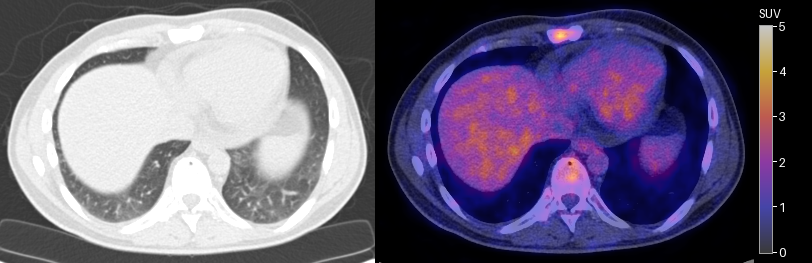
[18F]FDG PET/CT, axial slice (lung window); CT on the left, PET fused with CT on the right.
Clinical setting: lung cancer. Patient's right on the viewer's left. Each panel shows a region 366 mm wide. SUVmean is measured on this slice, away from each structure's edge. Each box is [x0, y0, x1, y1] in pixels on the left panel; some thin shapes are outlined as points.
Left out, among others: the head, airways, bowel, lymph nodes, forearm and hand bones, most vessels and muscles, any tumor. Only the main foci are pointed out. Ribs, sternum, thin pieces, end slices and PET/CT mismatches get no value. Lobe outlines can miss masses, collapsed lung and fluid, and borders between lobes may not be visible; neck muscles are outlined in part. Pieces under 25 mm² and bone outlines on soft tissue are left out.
Level of the lung bases and upper abdomen.
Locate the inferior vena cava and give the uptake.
At [158, 113, 194, 138]; SUVmean 1.6, below the liver.
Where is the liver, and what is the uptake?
At [60, 67, 166, 188]; SUVmean 2.3.
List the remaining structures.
Left ribs: [300, 48, 323, 75] and [329, 101, 337, 127] and [323, 142, 333, 172] and outline 213,189 225,205 249,227 235,225 222,216 209,199 and [275, 201, 313, 231]
Right deep back muscles: [147, 218, 188, 240]; SUVmean 0.7
Right lower lobe: outline 67,82 71,84 57,113 60,147 74,174 90,187 103,192 123,189 135,177 152,147 172,139 189,141 169,164 162,192 148,211 129,220 101,220 87,212 67,188 52,132 53,112; SUVmean 0.7, well below the liver
Aorta: [207, 150, 229, 174]; SUVmean 1.5, below the liver
Right ribs: [98, 47, 106, 51] and [56, 65, 74, 91] and [43, 112, 51, 132] and [47, 144, 57, 166] and [63, 187, 88, 220] and outline 169,187 173,197 158,213 156,220 137,231 124,232 126,227 151,212
Right scapula: [33, 157, 43, 174]
Myocardium: outline 263,48 276,50 283,56 285,77 268,121 259,131 238,131 218,120 212,101 233,68; SUVmean 1.9, below the liver
Right atrium: [170, 87, 196, 112]
Left lower lobe: [221, 93, 328, 223]; SUVmean 0.7, well below the liver
Sternum: [168, 26, 202, 42]
Left upper lobe: [287, 47, 323, 100]; SUVmean 0.3, well below the liver
Vertebrae (parts of two levels): [163, 158, 212, 218] and [183, 213, 200, 229]; SUVmean 2.2
Left deep back muscles: [197, 216, 240, 240]; SUVmean 0.7
Right middle lobe: outline 138,47 154,48 143,63 95,67 70,83 76,68 87,59 101,53
Left ventricle: [230, 56, 279, 115]; SUVmean 2.1, similar to the liver
Right ventricle: [181, 42, 260, 101]; SUVmean 1.5, below the liver
Spleen: [270, 139, 291, 157]